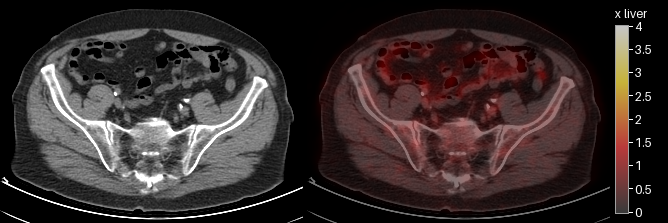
[18F]FDG PET/CT, transverse slice; CT on the left, PET fused with CT on the right.
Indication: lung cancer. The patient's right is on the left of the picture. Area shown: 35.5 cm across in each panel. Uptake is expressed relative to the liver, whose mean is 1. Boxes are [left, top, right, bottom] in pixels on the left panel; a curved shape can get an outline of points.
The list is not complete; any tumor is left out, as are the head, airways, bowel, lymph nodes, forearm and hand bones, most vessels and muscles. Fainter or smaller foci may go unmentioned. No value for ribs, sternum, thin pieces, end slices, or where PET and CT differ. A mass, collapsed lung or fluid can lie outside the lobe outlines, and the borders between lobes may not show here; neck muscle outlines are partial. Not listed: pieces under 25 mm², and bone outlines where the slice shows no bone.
The slice passes through the pelvis.
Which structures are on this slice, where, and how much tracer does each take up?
| Structure | Location | Uptake |
|---|---|---|
| left iliac artery | [184, 98, 189, 102] | - |
| right iliac artery | [114, 89, 120, 95] | - |
| left iliac vein | [180, 107, 188, 115] | - |
| right iliac vein | [114, 98, 121, 107] | - |
| left deep back muscles | [159, 180, 173, 191] | - |
| right deep back muscles | [122, 176, 141, 190] | - |
| left gluteus maximus | [183, 156, 256, 192] | mean uptake 0.3 times the liver's |
| right gluteus maximus | [41, 144, 116, 191] | mean uptake 0.3 times the liver's |
| left gluteus medius | outline 267,99 273,103 275,120 272,131 263,144 211,162 202,161 205,152 213,145 251,125 260,115 | mean uptake 0.3 times the liver's |
| right gluteus medius | [27, 95, 91, 152] | mean uptake 0.3 times the liver's |
| left gluteus minimus | outline 256,107 258,107 258,114 250,124 235,133 224,136 227,132 242,123 | - |
| right gluteus minimus | outline 40,82 45,85 56,107 75,128 58,119 49,110 43,98 | - |
| left iliopsoas | [190, 85, 249, 124] | mean uptake 0.3 times the liver's |
| right iliopsoas | [60, 80, 112, 119] | mean uptake 0.4 times the liver's |
| left ilium | outline 255,77 263,79 266,86 255,99 248,115 238,125 217,136 202,152 194,168 185,174 184,157 193,140 195,127 218,125 230,119 248,96 | mean uptake 0.5 times the liver's |
| right ilium | outline 51,64 69,107 86,120 105,123 114,150 111,170 105,166 84,131 62,114 53,101 41,73 42,68 | mean uptake 0.5 times the liver's |
| sacrum | [107, 118, 193, 187] | mean uptake 0.4 times the liver's |